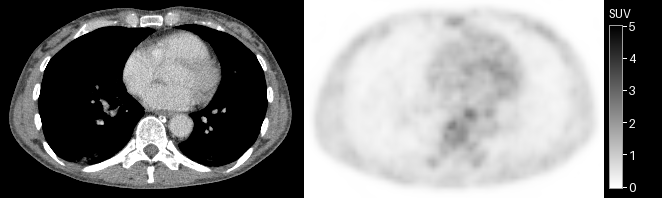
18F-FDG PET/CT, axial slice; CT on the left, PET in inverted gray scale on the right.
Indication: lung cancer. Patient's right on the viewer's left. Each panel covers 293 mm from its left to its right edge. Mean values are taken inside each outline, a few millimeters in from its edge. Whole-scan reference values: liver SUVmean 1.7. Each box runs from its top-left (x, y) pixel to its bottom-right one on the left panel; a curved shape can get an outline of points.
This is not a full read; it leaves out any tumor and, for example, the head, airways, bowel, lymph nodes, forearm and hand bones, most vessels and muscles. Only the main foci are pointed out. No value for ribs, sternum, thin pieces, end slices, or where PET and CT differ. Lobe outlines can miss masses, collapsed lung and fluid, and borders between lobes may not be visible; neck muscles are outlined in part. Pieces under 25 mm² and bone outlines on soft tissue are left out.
The slice passes through the chest.
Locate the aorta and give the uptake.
At (170, 114) to (192, 137); SUVmean 1.2, below the liver.
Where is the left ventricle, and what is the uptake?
At (168, 64) to (201, 91); SUVmean 1.3, below the liver.
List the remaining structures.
Right ribs: (75, 27) to (86, 36) and (41, 57) to (49, 70) and (33, 84) to (40, 98) and (35, 115) to (41, 128) and (85, 141) to (133, 171) and (44, 142) to (59, 161)
Left atrium: (142, 83) to (195, 110); SUVmean 1.1, below the liver
Right middle lobe: (51, 26) to (152, 82); SUVmean 0.3, well below the liver
Myocardium: (178, 58) to (220, 97); SUVmean 1.6, similar to the liver
Left deep back muscles: (154, 164) to (197, 183); SUVmean 0.7
Right lower lobe: (39, 60) to (142, 158); SUVmean 0.3, well below the liver
Left ribs: (257, 55) to (265, 69) and (267, 88) to (272, 101) and (261, 119) to (267, 135) and (168, 142) to (207, 170) and (229, 149) to (250, 169)
Left lower lobe: (179, 94) to (266, 160); SUVmean 0.3, well below the liver
Sternum: (140, 16) to (162, 26)
Right ventricle: (150, 34) to (209, 63); SUVmean 1.2, below the liver
Right atrium: (121, 46) to (158, 94); SUVmean 1.1, below the liver
Right deep back muscles: (107, 163) to (146, 182); SUVmean 0.6
Vertebrae (parts of two levels): (124, 117) to (178, 168) and (148, 166) to (153, 180); SUVmean 2.0
Left upper lobe: (179, 24) to (266, 100); SUVmean 0.3, well below the liver